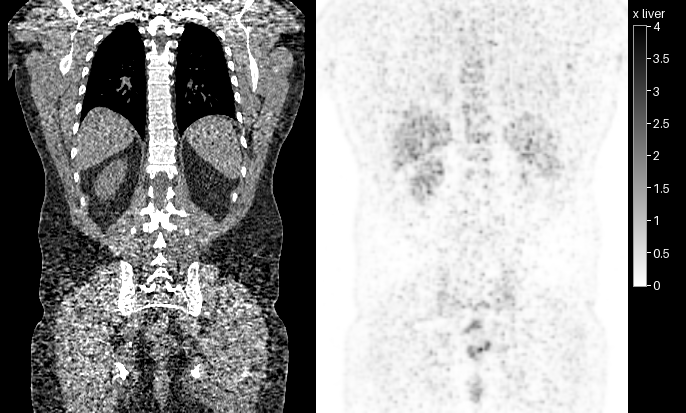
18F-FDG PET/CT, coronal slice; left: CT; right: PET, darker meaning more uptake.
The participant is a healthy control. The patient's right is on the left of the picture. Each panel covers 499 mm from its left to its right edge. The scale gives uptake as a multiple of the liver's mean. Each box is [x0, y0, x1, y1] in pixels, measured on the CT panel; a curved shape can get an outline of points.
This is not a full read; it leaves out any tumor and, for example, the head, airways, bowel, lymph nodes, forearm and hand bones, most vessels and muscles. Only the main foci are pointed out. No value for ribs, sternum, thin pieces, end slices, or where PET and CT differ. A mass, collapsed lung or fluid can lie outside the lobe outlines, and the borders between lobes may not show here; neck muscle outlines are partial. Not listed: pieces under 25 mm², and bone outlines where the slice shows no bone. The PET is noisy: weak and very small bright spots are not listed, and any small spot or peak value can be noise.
The plane lies in the back part of the trunk.
Anatomy and uptake:
- Right kidney: [94, 160, 125, 198]; mean uptake 1.1 times the liver's
- Liver: [77, 108, 134, 170]; here 1.0 times the whole liver's mean
- Left lower lobe: [175, 38, 234, 135]; mean uptake 0.3 times the liver's
- Right lower lobe: [81, 48, 145, 138]; mean uptake 0.4 times the liver's
- Left upper lobe: [182, 25, 223, 56]; mean uptake 0.3 times the liver's
- Right upper lobe: [93, 25, 142, 62]; mean uptake 0.4 times the liver's
- Spleen: [186, 117, 240, 179]; mean uptake 0.8 times the liver's
- Left deep back muscles: [167, 218, 199, 276] and [163, 0, 180, 12]; mean uptake 0.2 times the liver's
- Right deep back muscles: [127, 234, 153, 277] and [136, 0, 154, 14]; mean uptake 0.2 times the liver's
- Left gluteus maximus: [202, 281, 263, 412]; mean uptake 0.2 times the liver's
- Right gluteus maximus: [57, 284, 111, 412]; mean uptake 0.2 times the liver's
- Left gluteus medius: [199, 262, 222, 301]; mean uptake 0.2 times the liver's
- Right gluteus medius: [91, 262, 120, 312]; mean uptake 0.2 times the liver's
- Left ilium: [185, 262, 201, 315]; mean uptake 0.6 times the liver's
- Left ischium: [191, 365, 199, 378]
- Right ilium: [118, 261, 133, 314]; mean uptake 0.6 times the liver's
- Right ischium: [115, 362, 128, 378]
- Sacrum: [131, 281, 189, 311]; mean uptake 0.6 times the liver's
- Left scapula: outline 246,0 253,0 251,5 242,13 240,22 248,34 248,49 257,67 257,80 254,90 252,88 246,34 232,17 241,11 and [207, 7, 218, 12]; mean uptake 0.6 times the liver's
- Right scapula: outline 61,0 70,0 75,14 85,18 73,34 70,63 64,74 60,69 60,62 71,49 71,34 76,30 77,21 65,8 and [93, 13, 98, 18] and [102, 9, 108, 12]; mean uptake 0.3 times the liver's
- Vertebrae (parts of 17 levels): [155, 3, 164, 12] and [171, 9, 180, 20] and [139, 10, 147, 20] and [149, 16, 170, 27] and [165, 26, 173, 34] and [147, 28, 154, 34] and [150, 40, 156, 53] and [161, 42, 168, 55] and [148, 56, 170, 68] and [148, 70, 168, 84] and [147, 85, 170, 99] and [148, 100, 170, 113] and [148, 114, 173, 129] and [149, 130, 175, 145] and [148, 146, 174, 163] and [146, 165, 175, 178] and [148, 186, 152, 197] and [167, 187, 173, 198] and outline 149,204 152,204 153,214 155,211 161,211 165,215 168,214 168,204 171,204 175,211 184,211 185,216 169,213 167,220 170,224 170,229 163,227 158,220 156,227 150,232 150,215 148,213 140,213 141,209 146,208 and [143, 223, 147, 230] and [131, 228, 135, 233] and [185, 228, 187, 233] and [154, 233, 165, 247] and [151, 252, 166, 264] and outline 158,268 164,268 166,273 170,275 171,279 170,277 167,277 165,274 157,274 151,280 147,280 147,278 150,275 154,274; mean uptake 0.8 times the liver's
- Right ribs: [108, 12, 137, 24] and [139, 28, 144, 33] and [94, 35, 101, 43] and [144, 40, 149, 46] and [86, 51, 92, 61] and [146, 53, 148, 59] and [82, 67, 87, 77] and [79, 85, 84, 93] and [76, 104, 81, 112] and [73, 123, 76, 134] and [71, 148, 75, 157] and [74, 173, 78, 181] and [80, 198, 84, 204]
- Left ribs: [182, 10, 206, 21] and [176, 26, 182, 33] and [218, 31, 224, 39] and [171, 41, 176, 47] and [225, 47, 229, 55] and [169, 53, 173, 61] and [228, 62, 232, 69] and [170, 67, 172, 72] and [232, 76, 236, 85] and [235, 92, 239, 102] and [237, 113, 241, 122] and [241, 136, 246, 147] and [242, 167, 245, 176] and [232, 193, 236, 200]
On PET there is increased uptake at [121, 171, 125, 172], in or next to the right kidney (peak uptake 2.3 times the liver's mean).
Further areas of uptake in the abdomen or pelvis: [169, 344, 172, 349] and [162, 349, 165, 350]; brightest of these: peak uptake 3.0 times the liver's mean.